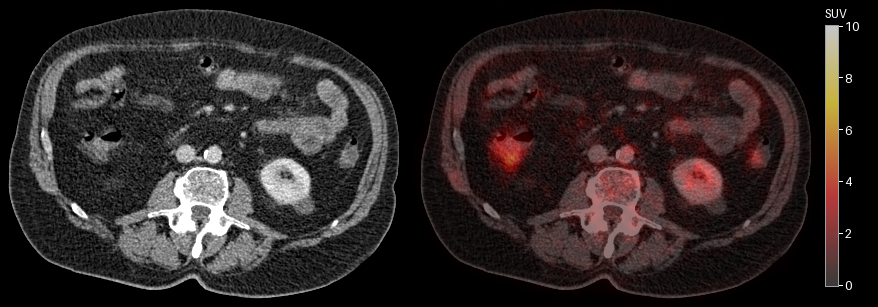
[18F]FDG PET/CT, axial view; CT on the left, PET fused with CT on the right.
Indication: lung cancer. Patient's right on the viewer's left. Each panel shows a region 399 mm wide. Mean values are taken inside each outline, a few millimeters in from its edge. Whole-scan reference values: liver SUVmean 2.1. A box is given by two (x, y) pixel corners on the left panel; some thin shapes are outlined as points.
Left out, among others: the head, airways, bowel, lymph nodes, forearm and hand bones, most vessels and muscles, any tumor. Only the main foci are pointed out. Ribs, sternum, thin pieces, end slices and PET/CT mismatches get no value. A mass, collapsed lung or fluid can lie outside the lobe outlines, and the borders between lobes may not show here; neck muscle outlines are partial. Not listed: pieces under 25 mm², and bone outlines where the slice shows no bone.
The slice passes through the abdomen.
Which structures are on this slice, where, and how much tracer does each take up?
| Structure | Location | Uptake |
|---|---|---|
| left kidney | (261, 158)-(309, 203) | SUVmean 2.2, similar to the liver |
| aorta | (204, 145)-(222, 163) | SUVmean 1.9, similar to the liver |
| inferior vena cava | (176, 145)-(195, 161) | SUVmean 0.9, below the liver |
| left deep back muscles | (207, 230)-(265, 272) | SUVmean 0.6 |
| right deep back muscles | (122, 221)-(189, 266) | SUVmean 0.6 |
| left psoas | (229, 179)-(251, 217) | SUVmean 0.9 |
| right psoas | (150, 174)-(174, 207) | SUVmean 0.7 |
| vertebrae (parts of two levels) | outline (196, 167) (224, 172) (228, 186) (222, 210) (248, 228) (231, 224) (219, 234) (209, 215) (212, 211) (204, 204) (191, 205) (190, 214) (178, 230) (169, 224) (167, 216) (149, 215) (180, 205) (176, 185) and (183, 218)-(194, 230) and (204, 222)-(215, 232) and (192, 235)-(202, 257) | SUVmean 1.6 |
| right ribs | (41, 130)-(51, 153) and (72, 204)-(86, 217) | - |
Further areas of uptake in the abdomen or pelvis: (93, 153)-(103, 165); peak SUV 4.8 in this picture.